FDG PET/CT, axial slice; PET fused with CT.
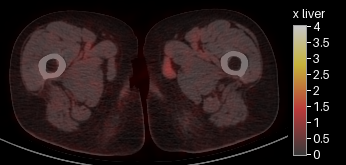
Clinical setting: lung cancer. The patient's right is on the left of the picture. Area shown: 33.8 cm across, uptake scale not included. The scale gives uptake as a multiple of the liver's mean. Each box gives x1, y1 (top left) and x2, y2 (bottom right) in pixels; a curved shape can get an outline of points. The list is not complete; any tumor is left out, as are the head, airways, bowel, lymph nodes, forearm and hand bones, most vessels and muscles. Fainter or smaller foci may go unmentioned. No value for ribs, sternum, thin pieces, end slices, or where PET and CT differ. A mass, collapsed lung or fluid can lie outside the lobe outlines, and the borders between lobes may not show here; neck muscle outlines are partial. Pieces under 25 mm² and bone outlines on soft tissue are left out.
Upper thighs.
The left gluteus maximus is at x1=213 y1=86 x2=244 y2=124, mean uptake 0.2 times the liver's. Right gluteus maximus x1=48 y1=91 x2=75 y2=129: mean uptake 0.3 times the liver's. Left femur, x1=221 y1=51 x2=247 y2=76, mean uptake 0.2 times the liver's. The right femur is at x1=38 y1=53 x2=65 y2=78, mean uptake 0.2 times the liver's.